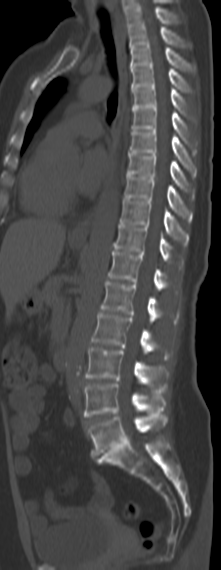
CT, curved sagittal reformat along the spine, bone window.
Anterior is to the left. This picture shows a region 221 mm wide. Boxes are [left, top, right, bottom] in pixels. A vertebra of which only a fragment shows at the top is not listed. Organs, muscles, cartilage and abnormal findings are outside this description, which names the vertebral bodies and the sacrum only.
Vertebral bodies, top to bottom:
- C7: [123, 0, 136, 8] (cut by the top edge)
- T1: [126, 9, 142, 26]
- T2: [129, 27, 146, 44]
- T3: [131, 48, 151, 65]
- T4: [132, 68, 154, 86]
- T5: [134, 87, 155, 107]
- T6: [134, 108, 155, 128]
- T7: [131, 132, 155, 152]
- T8: [129, 154, 155, 176]
- T9: [124, 177, 153, 197]
- T10: [121, 201, 150, 224]
- T11: [115, 228, 146, 251]
- T12: [110, 253, 140, 279]
- L1: [104, 285, 134, 313]
- L2: [93, 315, 130, 344]
- L3: [87, 348, 122, 377]
- L4: [85, 384, 117, 414]
- L5: [90, 418, 123, 451]
- Sacrum and coccyx: [98, 438, 192, 560]